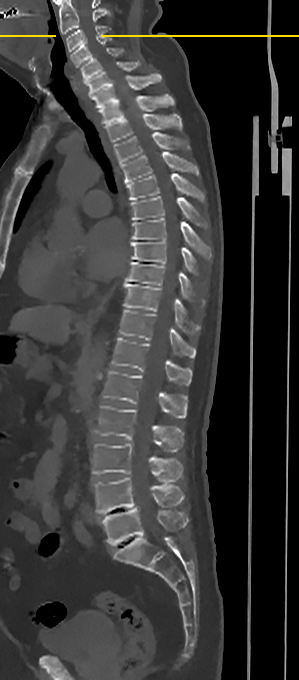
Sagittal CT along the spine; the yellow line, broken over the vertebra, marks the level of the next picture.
The line crosses the C3 vertebral body.
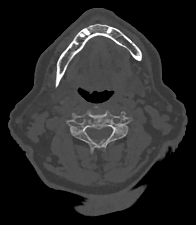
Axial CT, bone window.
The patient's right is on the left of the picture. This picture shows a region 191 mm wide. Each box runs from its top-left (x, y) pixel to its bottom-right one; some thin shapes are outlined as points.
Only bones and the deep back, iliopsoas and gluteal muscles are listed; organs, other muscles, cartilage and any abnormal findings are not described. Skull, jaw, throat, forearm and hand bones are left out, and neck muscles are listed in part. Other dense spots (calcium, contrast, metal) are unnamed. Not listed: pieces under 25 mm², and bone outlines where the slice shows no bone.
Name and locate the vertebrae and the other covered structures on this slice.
[{"structure": "C3 vertebra", "location": "(65, 111) to (131, 147)"}, {"structure": "part of C4", "location": "(97, 142) to (105, 155)"}]